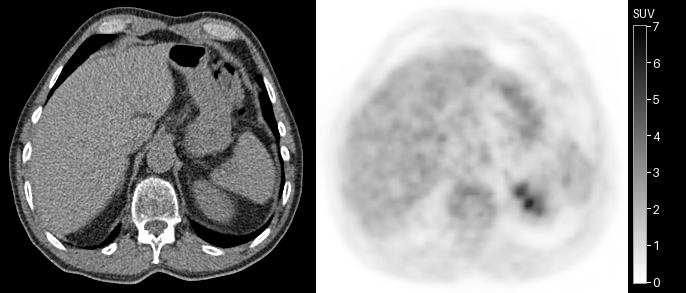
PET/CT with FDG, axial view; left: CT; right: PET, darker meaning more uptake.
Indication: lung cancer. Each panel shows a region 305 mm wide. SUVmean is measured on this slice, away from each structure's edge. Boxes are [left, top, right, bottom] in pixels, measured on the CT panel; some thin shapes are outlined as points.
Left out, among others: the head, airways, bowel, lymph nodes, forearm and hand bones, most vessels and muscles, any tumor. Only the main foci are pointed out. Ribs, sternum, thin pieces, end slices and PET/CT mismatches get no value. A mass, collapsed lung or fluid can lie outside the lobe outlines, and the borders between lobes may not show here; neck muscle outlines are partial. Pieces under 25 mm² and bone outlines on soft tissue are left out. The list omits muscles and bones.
Level of the lung bases and upper abdomen.
| Structure | Location | Uptake |
|---|---|---|
| right adrenal gland | [119, 172, 124, 191] | - |
| left kidney | [194, 181, 233, 220] | SUVmean 4.0, above the liver |
| liver | [31, 43, 173, 234] | SUVmean 2.1 |
| left lower lobe | outline 196,226 228,238 244,238 258,233 245,242 223,246 200,236 and [262, 92, 278, 134] | - |
| right lower lobe | outline 83,43 96,46 58,85 54,86 72,55 and [108, 229, 116, 240] | - |
| right middle lobe | [85, 35, 112, 45] | - |
| spleen | [211, 132, 275, 202] | SUVmean 1.7, below the liver |
| stomach | [168, 43, 232, 156] | SUVmean 1.7, below the liver |
| aorta | [146, 144, 175, 172] | SUVmean 1.8, similar to the liver |
| inferior vena cava | [125, 140, 142, 152] | - |
Increased uptake in or close to the left kidney lies at [199, 186, 224, 211]; peak SUV 6.0 in this picture.